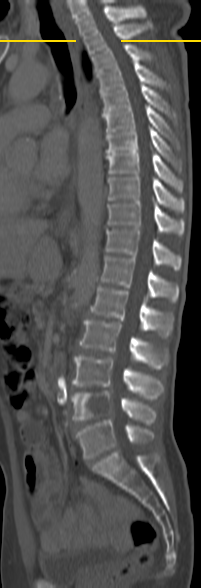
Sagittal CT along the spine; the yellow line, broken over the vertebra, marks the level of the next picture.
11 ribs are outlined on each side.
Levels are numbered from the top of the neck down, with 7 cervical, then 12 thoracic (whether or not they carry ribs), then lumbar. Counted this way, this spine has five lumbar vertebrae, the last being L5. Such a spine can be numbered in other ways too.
The line crosses the T2 vertebral body.
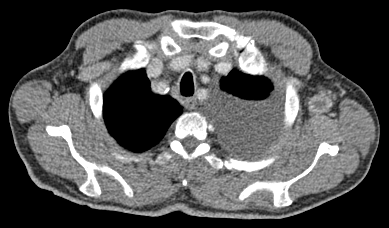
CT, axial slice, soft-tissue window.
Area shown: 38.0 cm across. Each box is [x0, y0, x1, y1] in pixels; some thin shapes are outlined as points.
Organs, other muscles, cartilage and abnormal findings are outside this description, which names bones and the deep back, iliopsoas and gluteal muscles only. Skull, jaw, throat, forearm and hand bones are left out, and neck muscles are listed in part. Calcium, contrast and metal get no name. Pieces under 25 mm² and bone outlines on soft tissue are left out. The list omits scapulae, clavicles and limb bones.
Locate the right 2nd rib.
At [91, 84, 101, 117].
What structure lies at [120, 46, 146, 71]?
Right 1st rib.
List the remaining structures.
Left deep back muscles: [191, 158, 220, 186]
Left 1st rib: [239, 38, 261, 74]
Right deep back muscles: [151, 155, 184, 183]
Left 2nd rib: [285, 89, 298, 122]
Sternum: [171, 21, 227, 39]
Left 3rd rib: [224, 159, 270, 169]
T2 vertebra: [175, 114, 205, 139] and [171, 145, 208, 159]
Part of T3: [206, 157, 222, 167] and [197, 145, 207, 150] and [172, 142, 181, 147] and [159, 155, 168, 159]